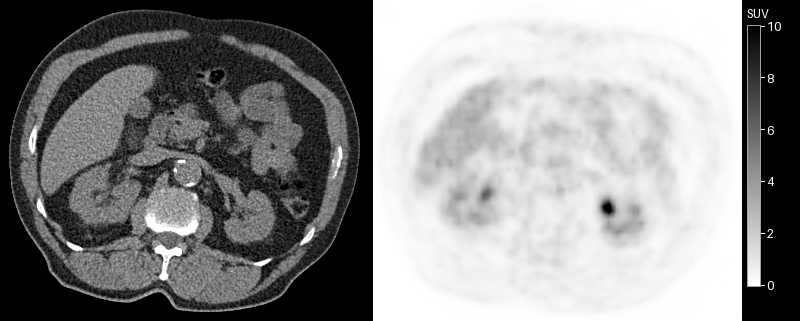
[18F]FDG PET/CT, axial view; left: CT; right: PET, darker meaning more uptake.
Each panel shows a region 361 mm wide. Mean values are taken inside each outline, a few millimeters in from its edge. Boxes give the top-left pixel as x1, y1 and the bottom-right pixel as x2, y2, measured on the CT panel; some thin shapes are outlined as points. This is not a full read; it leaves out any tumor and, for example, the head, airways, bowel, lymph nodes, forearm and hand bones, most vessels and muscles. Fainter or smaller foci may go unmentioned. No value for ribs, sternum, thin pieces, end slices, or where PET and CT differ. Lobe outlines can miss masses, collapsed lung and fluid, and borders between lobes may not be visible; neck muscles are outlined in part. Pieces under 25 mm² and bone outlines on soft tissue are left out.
Abdomen.
Gallbladder x1=129 y1=96 x2=151 y2=116: SUVmean 1.2, below the liver. Left kidney x1=224 y1=190 x2=274 y2=242: SUVmean 2.9, above the liver. Right kidney x1=69 y1=166 x2=140 y2=222: SUVmean 2.5, similar to the liver. Liver x1=41 y1=65 x2=154 y2=193: SUVmean 2.4. Pancreas, x1=169 y1=116 x2=209 y2=141, SUVmean 2.0, below the liver. The stomach is at x1=176 y1=105 x2=195 y2=116. Aorta x1=173 y1=160 x2=201 y2=185: SUVmean 1.7, below the liver. Inferior vena cava x1=139 y1=146 x2=166 y2=164: SUVmean 2.1, similar to the liver. Portal and splenic vein: x1=190 y1=130 x2=200 y2=136. The left deep back muscles are at x1=172 y1=256 x2=252 y2=299, SUVmean 0.7. Right deep back muscles x1=75 y1=251 x2=158 y2=286: SUVmean 0.6. Left psoas at x1=199 y1=210 x2=211 y2=238. Right psoas: x1=130 y1=205 x2=143 y2=233. Vertebra: outline 149,214 159,225 185,228 193,220 197,224 192,232 185,235 174,230 155,230 147,225 146,217 and outline 159,245 166,250 172,250 173,248 180,250 180,255 169,257 165,279 159,278 159,274 162,272 162,262 164,261 161,254 155,252 155,248. Right ribs at x1=30 y1=127 x2=36 y2=150 and x1=37 y1=199 x2=43 y2=213 and x1=68 y1=242 x2=80 y2=249. The left ribs are at x1=332 y1=146 x2=340 y2=169 and x1=301 y1=226 x2=314 y2=243 and x1=256 y1=258 x2=271 y2=265.
On PET there is increased uptake at x1=227 y1=198 x2=242 y2=217, in or next to the left kidney (peak above SUV 10, the top of the scale). On PET there is increased uptake at x1=107 y1=186 x2=119 y2=201, in or next to the right kidney (peak SUV 6.5 in this picture).